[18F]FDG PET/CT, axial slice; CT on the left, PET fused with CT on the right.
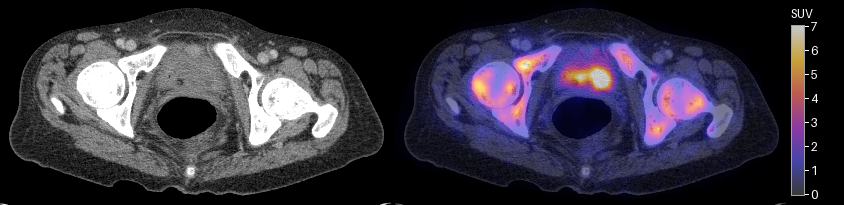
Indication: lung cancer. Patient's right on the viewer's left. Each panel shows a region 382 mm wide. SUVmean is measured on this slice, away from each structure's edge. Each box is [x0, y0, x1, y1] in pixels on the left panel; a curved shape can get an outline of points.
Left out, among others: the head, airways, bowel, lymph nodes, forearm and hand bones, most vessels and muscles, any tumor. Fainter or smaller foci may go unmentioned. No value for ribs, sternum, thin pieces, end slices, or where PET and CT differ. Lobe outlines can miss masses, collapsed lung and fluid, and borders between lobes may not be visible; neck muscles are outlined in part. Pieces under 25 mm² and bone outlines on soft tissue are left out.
Pelvis.
Urinary bladder [156, 45, 224, 90]: peak above SUV 7, the top of the scale. Left femoral artery: [269, 50, 277, 58]. The right femoral artery is at [115, 39, 124, 46]. Left femoral vein at [257, 53, 268, 63]. Right femoral vein at [125, 39, 136, 50]. Left gluteus maximus, [211, 139, 327, 177], SUVmean 0.6. Right gluteus maximus outline 51,118 94,128 132,147 153,153 164,162 167,171 162,175 152,175 92,154 52,124: SUVmean 0.6. The right gluteus medius is at [37, 71, 56, 107], SUVmean 0.6. Right gluteus minimus: [54, 84, 60, 97]. The left iliopsoas is at [280, 58, 308, 84], SUVmean 0.8. The right iliopsoas is at [88, 41, 116, 57], SUVmean 0.6. Left acetabulum, superior pubic ramus and ischium outline 219,43 231,44 263,78 257,92 258,105 266,107 281,123 266,142 258,145 250,142 252,77 248,71 238,77 230,74 216,54 215,46: SUVmean 3.1. Right hip bone around the acetabulum, outline 156,46 165,47 162,56 154,68 135,78 129,109 132,132 129,137 101,119 96,110 126,99 129,81 118,61 143,54, SUVmean 3.7. The coccyx or lowest sacrum is at [186, 167, 194, 175]. Left femur, [262, 77, 337, 137], SUVmean 2.7. Right femur, [76, 61, 124, 108] and [52, 98, 62, 112], SUVmean 2.6 away from the focus.
Increased uptake in or close to the urinary bladder lies at [172, 67, 215, 88]; peak above SUV 7, the top of the scale.
There is a focus of increased uptake in the right femur (peak SUV 5.6 in this picture), at [80, 80, 89, 93].